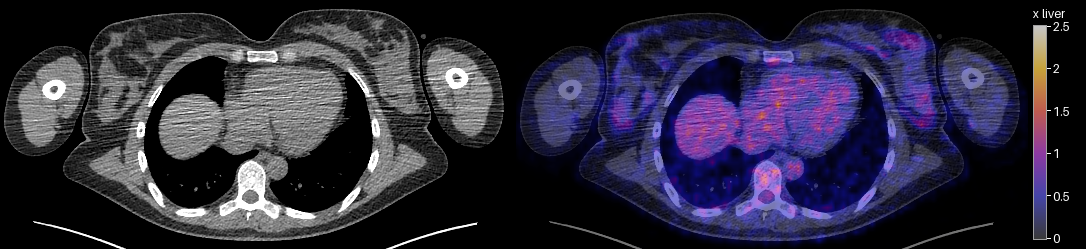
18F-FDG PET/CT, transverse slice; CT on the left, PET fused with CT on the right.
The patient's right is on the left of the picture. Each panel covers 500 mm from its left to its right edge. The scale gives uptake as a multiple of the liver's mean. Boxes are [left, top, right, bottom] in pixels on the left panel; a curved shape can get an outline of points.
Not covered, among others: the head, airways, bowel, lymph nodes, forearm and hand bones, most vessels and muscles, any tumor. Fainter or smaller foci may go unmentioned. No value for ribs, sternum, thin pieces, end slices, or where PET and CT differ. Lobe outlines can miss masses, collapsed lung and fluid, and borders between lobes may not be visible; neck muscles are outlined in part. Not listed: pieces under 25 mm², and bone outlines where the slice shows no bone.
Level of the lung bases and upper abdomen.
The liver is at [163, 99, 218, 155], mean uptake on this slice 1.0 times the whole liver's mean. Left lower lobe [270, 118, 370, 212]: mean uptake 0.3 times the liver's. Right lower lobe, [144, 118, 255, 207], mean uptake 0.3 times the liver's. The right middle lobe is at [149, 56, 226, 120], mean uptake 0.2 times the liver's. Left upper lobe: [345, 75, 369, 118]. The myocardium is at outline 317,71 330,71 339,80 344,96 339,113 316,146 303,152 286,152 269,129 269,117 297,83, mean uptake 0.5 times the liver's. The right atrium is at [226, 99, 263, 138], mean uptake 1.0 times the liver's. Left ventricle, [277, 77, 336, 144], mean uptake 0.8 times the liver's. The right ventricle is at [241, 67, 316, 121], mean uptake 0.8 times the liver's. Aorta [265, 158, 287, 180]: mean uptake 0.9 times the liver's. Inferior vena cava, [222, 133, 254, 154], mean uptake 1.0 times the liver's. Left deep back muscles [252, 211, 293, 230]: mean uptake 0.3 times the liver's. Right deep back muscles, [208, 210, 245, 227], mean uptake 0.4 times the liver's. Left humerus, [445, 67, 467, 88], mean uptake 0.3 times the liver's. Right humerus, [42, 79, 65, 99], mean uptake 0.2 times the liver's. The sternum is at [246, 50, 277, 61]. Vertebra, [220, 160, 277, 218], mean uptake 0.9 times the liver's. Right ribs: [147, 87, 160, 106] and [137, 122, 143, 136] and [138, 151, 146, 172] and [149, 184, 163, 206] and [177, 208, 206, 216]. Left ribs at [351, 71, 368, 96] and [372, 119, 379, 136] and [368, 151, 377, 172] and [338, 188, 359, 212] and [284, 208, 313, 218].